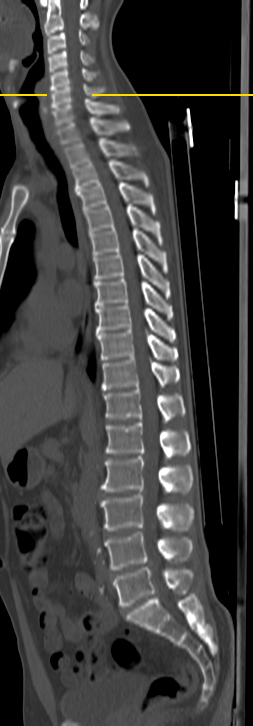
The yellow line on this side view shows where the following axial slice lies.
The slice is at C6.
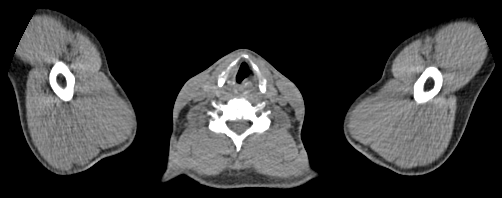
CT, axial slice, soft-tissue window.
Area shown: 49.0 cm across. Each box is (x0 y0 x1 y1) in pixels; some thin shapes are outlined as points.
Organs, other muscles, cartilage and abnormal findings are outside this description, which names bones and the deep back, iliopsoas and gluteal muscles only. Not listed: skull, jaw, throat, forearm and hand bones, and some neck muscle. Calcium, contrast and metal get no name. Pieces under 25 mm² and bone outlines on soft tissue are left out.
The C6 vertebra is at (209 100 269 151). Left humerus at (414 66 442 103). Right humerus at (50 62 74 101). The left deep back muscles (part) are at (245 139 264 160). Right deep back muscles (part) at (205 139 227 158).